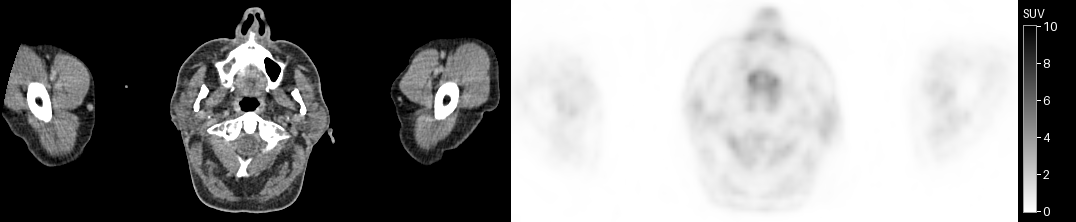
FDG PET/CT, transverse slice; left: CT; right: PET, darker meaning more uptake.
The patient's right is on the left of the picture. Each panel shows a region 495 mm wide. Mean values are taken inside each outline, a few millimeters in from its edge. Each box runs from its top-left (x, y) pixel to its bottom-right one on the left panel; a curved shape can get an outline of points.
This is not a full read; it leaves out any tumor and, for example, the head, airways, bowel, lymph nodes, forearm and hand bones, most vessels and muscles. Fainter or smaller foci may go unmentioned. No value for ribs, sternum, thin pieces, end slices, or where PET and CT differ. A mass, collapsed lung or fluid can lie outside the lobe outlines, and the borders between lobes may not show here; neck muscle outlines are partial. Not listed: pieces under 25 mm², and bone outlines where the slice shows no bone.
Level of the upper cervical spine.
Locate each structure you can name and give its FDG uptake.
The left humerus is at (435, 81) to (458, 119), SUVmean 0.7. The right humerus is at (27, 82) to (51, 121), SUVmean 0.6. Cervical vertebrae (parts of two levels) outline (249, 112) (280, 125) (287, 137) (279, 138) (274, 146) (269, 146) (269, 141) (261, 135) (259, 121) (252, 117) (241, 119) (234, 138) (207, 130) and (244, 119) to (255, 132) and (238, 159) to (249, 175): SUVmean 0.9.
Focal uptake at the level of the upper neck, near the midline, in front of the spine, at (237, 73) to (247, 89): peak SUV 4.7 in this picture. Focal uptake at the level of the upper neck, near the midline, in front of the spine, at (254, 75) to (266, 93): peak SUV 4.3 in this picture.